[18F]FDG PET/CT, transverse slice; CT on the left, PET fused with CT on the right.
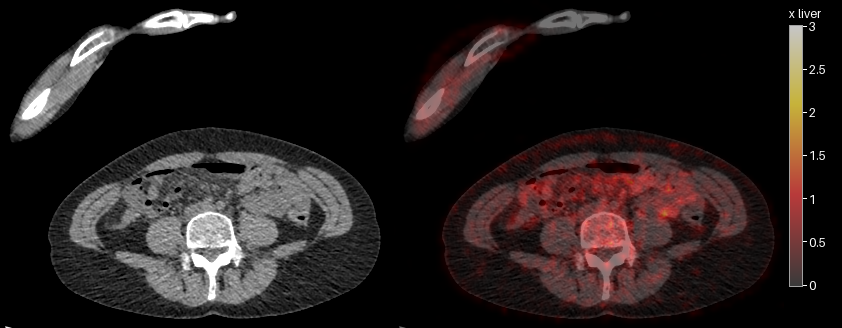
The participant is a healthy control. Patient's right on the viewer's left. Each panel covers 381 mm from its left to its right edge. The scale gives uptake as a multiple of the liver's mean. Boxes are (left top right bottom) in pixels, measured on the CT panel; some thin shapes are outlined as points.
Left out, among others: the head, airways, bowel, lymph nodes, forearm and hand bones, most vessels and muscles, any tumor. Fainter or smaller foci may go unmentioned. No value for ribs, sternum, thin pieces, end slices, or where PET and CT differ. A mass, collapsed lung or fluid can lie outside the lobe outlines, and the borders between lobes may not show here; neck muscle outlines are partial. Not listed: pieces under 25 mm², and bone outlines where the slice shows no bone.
Abdominal level.
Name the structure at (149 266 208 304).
Right paraspinal muscles, about 0.2 x liver.
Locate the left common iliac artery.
At (216 201 225 210).
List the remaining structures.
Left psoas muscle: (239 212 275 245); about 0.2 x liver
Vertebra: (187 212 242 299) and (183 254 189 268); about 0.8 x liver
Left paraspinal muscles: (219 260 274 302); about 0.3 x liver
Right common iliac artery: (203 197 212 205)
Right psoas muscle: (147 217 182 253); about 0.3 x liver
Left common iliac vein: (201 204 215 210)
Right common iliac vein: (187 204 198 214)